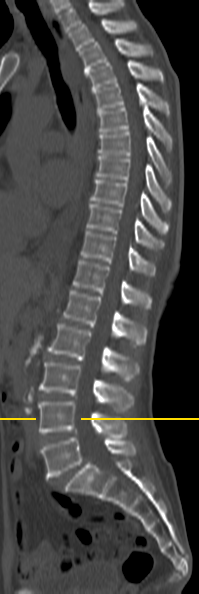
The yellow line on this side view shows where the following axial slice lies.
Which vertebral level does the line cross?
The line crosses the L4 vertebral body.
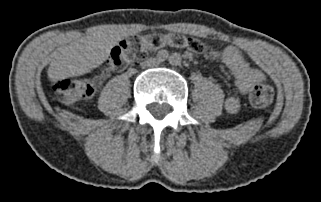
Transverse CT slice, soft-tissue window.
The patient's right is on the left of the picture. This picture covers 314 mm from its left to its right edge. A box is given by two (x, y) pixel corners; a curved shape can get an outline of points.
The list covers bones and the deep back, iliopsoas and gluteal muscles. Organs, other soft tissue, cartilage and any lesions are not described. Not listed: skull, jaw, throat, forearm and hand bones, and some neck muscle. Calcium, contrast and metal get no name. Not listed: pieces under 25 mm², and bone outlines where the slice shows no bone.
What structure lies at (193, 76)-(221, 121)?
Left psoas muscle.
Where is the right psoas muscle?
At (99, 74)-(130, 113).
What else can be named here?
Right paraspinal muscles: (86, 125)-(152, 176)
L4: (120, 68)-(196, 152)
Left paraspinal muscles: (163, 130)-(225, 180)